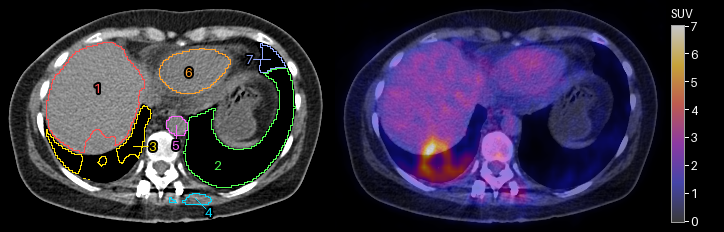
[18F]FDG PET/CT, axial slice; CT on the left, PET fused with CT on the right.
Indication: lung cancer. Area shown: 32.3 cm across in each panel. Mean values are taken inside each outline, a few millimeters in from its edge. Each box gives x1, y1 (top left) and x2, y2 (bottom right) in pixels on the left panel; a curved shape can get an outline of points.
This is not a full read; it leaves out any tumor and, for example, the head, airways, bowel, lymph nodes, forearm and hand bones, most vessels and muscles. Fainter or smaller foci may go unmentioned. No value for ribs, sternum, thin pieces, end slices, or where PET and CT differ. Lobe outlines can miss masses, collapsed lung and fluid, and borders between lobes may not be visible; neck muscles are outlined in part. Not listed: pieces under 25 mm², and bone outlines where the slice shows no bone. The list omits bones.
Lower chest and upper abdomen.
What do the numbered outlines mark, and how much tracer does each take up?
1: liver, mean SUV 2.4
2: lower lobe of the left lung, mean SUV 0.6, well below the liver
3: lower lobe of the right lung, mean SUV 1.2, below the liver
4: left paraspinal muscles
5: aorta, mean SUV 2.0, below the liver
6: right ventricle, mean SUV 2.4, similar to the liver
7: upper lobe of the left lung
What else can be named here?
Stomach with its contents: x1=217 y1=79 x2=258 y2=141; mean SUV 0.6, well below the liver
IVC: x1=139 y1=88 x2=159 y2=105; mean SUV 1.9, below the liver
Right paraspinal muscles: x1=112 y1=186 x2=148 y2=202; mean SUV 0.9
A focus of increased uptake lies in the chest, right of the midline, next to the lower lobe of the right lung and the liver, at x1=82 y1=136 x2=134 y2=180; peak above the display maximum of SUV 7.